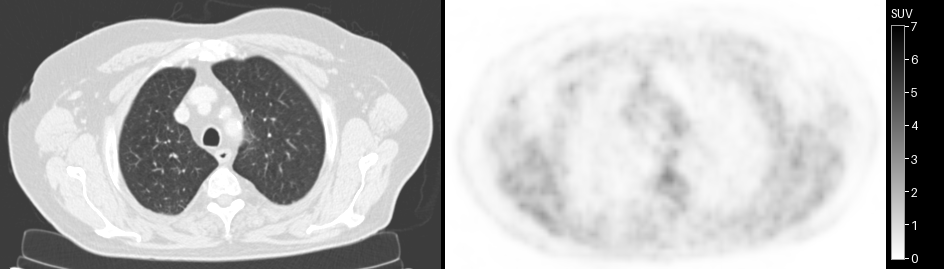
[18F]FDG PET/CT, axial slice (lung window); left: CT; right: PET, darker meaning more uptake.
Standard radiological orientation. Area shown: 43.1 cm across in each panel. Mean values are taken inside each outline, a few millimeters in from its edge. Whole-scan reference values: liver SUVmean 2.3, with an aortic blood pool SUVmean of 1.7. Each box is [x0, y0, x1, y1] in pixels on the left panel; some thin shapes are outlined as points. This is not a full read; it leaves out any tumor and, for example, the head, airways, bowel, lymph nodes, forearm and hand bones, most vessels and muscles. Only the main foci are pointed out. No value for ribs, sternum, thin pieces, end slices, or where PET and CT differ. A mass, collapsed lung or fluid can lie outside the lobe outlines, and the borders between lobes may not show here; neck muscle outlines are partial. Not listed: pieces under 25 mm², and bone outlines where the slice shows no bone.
Chest.
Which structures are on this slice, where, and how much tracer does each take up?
Upper lobe of the left lung, [212, 56, 325, 204], mean SUV 0.3, well below the liver. Upper lobe of the right lung [119, 68, 217, 215]: mean SUV 0.4, well below the liver. Left paraspinal muscles, [233, 211, 265, 233], mean SUV 0.8. The right paraspinal muscles are at [187, 214, 223, 238], mean SUV 1.1. Left scapula, outline 372,152 377,158 365,171 362,188 352,208 354,213 363,217 362,220 355,225 338,222 308,232 312,225 321,226 333,221 351,204 362,184 359,161, mean SUV 1.3. Right scapula, outline 70,166 83,170 86,196 100,213 115,227 136,233 139,240 132,235 104,236 97,232 105,223 86,200 82,183 68,173 67,168, mean SUV 1.6. Sternum at [197, 40, 228, 60]. Vertebra, [209, 168, 240, 196] and outline 239,200 243,202 243,206 236,210 229,220 228,230 222,217 207,207 210,204 215,204 218,207 226,208, mean SUV 2.1. The right ribs are at [147, 60, 168, 76] and [107, 134, 118, 189]. Left rib: [323, 105, 335, 161].